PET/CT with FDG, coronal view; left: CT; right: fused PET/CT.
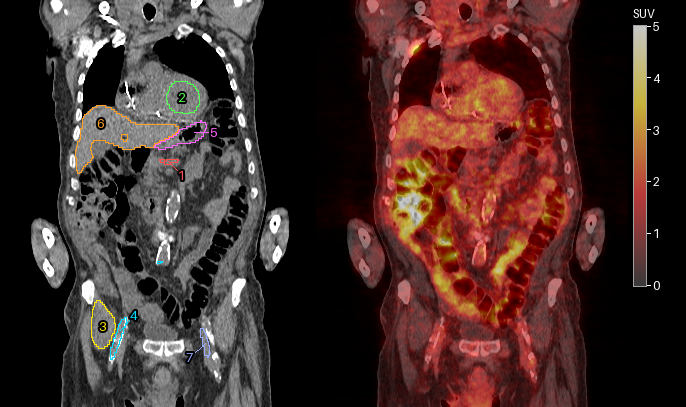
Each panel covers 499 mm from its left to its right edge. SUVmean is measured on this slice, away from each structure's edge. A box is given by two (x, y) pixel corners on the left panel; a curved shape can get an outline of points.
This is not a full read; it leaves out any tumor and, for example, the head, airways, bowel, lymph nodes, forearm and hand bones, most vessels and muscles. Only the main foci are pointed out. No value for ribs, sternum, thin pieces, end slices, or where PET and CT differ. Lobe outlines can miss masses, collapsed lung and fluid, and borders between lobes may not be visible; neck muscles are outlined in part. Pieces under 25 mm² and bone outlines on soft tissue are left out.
The plane lies in the front part of the trunk.
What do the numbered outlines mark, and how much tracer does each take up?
1: portal or splenic vein
2: left ventricle, mean SUV 2.2
3: right iliopsoas muscle, mean SUV 0.8
4: right iliac or femoral artery, mean SUV 1.7
5: stomach with its contents, mean SUV 1.2
6: liver, mean SUV 2.2
7: left external iliac or femoral vein
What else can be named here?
Bladder: (143, 321)-(176, 340); SUV up to 1.5 here
Gallbladder: (91, 141)-(109, 158); mean SUV 1.2
Middle lobe of the right lung: (82, 79)-(118, 115); mean SUV 0.6
Upper lobe of the left lung: (154, 34)-(232, 98); mean SUV 0.7
Upper lobe of the right lung: (84, 43)-(123, 83); mean SUV 0.5 outside the focus
Pancreas: (141, 156)-(163, 188) and (169, 146)-(189, 158); mean SUV 1.5
Left lobe of the thyroid: (154, 4)-(162, 22)
Right lobe of the thyroid: (134, 2)-(142, 18)
Heart muscle: (155, 73)-(206, 119); mean SUV 2.2
Right atrium: (115, 79)-(133, 106); mean SUV 1.6
Right ventricle: (129, 73)-(166, 121); mean SUV 2.2
Aorta: (166, 188)-(179, 220) and (157, 244)-(168, 260) and (129, 53)-(137, 63); mean SUV 2.3
Left external iliac or femoral artery: (202, 315)-(213, 344)
Left femoral artery: (212, 351)-(217, 359)
Left common iliac artery: (165, 261)-(168, 263)
Right external iliac or femoral vein: (117, 330)-(128, 357)
IVC: (159, 214)-(161, 218)
Pulmonary artery: (143, 62)-(161, 74); mean SUV 1.9
Left iliopsoas muscle: (213, 289)-(234, 352); mean SUV 0.7
Left pubis: (164, 339)-(182, 355); mean SUV 1.3
Left iliac bone: (232, 278)-(243, 305); mean SUV 1.0
Right pubis: (143, 339)-(162, 355); mean SUV 1.5
Right iliac bone: (82, 279)-(93, 303); mean SUV 1.0
Left clavicle: (191, 0)-(201, 8)
Right clavicle: (99, 2)-(108, 18)
Left humerus: (233, 0)-(250, 7)
Right humerus: (51, 0)-(61, 12)
Right ribs: (115, 30)-(123, 44) and (94, 43)-(101, 50) and (86, 58)-(92, 67) and (79, 73)-(84, 83) and (77, 92)-(81, 102) and (76, 109)-(81, 121) and (73, 128)-(79, 140) and (70, 156)-(74, 166) and (71, 178)-(76, 187) and (66, 197)-(72, 203)
Left ribs: (178, 24)-(191, 38) and (202, 34)-(210, 42) and (216, 47)-(223, 55) and (226, 64)-(231, 72) and (230, 79)-(235, 89) and (235, 98)-(240, 108) and (238, 114)-(243, 127) and (244, 139)-(249, 151) and (249, 161)-(253, 172) and (251, 188)-(256, 196)
A focus of increased uptake lies at the edge of the upper lobe of the right lung, at (96, 45)-(103, 53); SUV up to 3.8 here.
There is also increased uptake at (80, 191)-(106, 233), (124, 238)-(132, 243), (87, 180)-(95, 185) and (179, 268)-(184, 271) (brightest of these: peak above the display maximum of SUV 5), outside the named organs. Uptake is also increased at (101, 169)-(108, 179) (SUV up to 4.5 here).